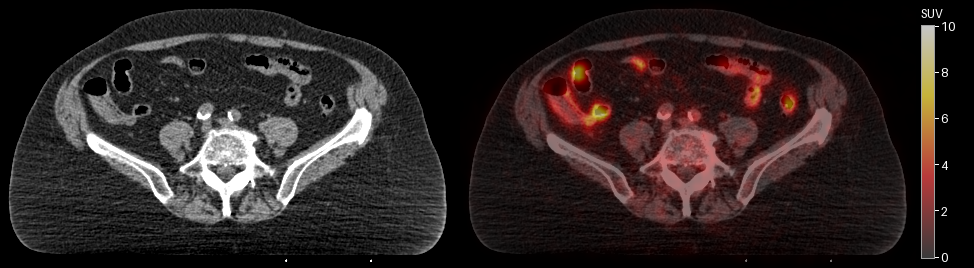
PET/CT with FDG, axial view; left: CT; right: fused PET/CT.
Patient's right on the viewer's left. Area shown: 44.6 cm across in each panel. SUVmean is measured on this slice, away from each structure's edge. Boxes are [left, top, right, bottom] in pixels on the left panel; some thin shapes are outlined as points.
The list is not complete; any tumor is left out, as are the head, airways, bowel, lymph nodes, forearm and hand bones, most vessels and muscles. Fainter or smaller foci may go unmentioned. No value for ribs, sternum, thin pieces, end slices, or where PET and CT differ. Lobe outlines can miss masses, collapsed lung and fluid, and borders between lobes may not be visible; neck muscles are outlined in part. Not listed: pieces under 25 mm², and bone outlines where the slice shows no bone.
Pelvic level.
Left common iliac artery: [228, 110, 241, 121]. Right common iliac artery at [196, 104, 212, 119]. Left common iliac vein at [219, 117, 238, 129]. Right common iliac vein at [201, 120, 210, 132]. Left deep back muscles [233, 191, 277, 221]: SUVmean about 0.8. Right deep back muscles, [175, 185, 220, 221], SUVmean about 1.0. Left gluteus medius, outline 348,142 357,142 360,147 351,159 312,186 299,189 299,180 310,165, SUVmean about 0.8. Right gluteus medius, [104, 157, 147, 187], SUVmean about 0.9. The left psoas is at [261, 117, 295, 147], SUVmean about 1.0. Right psoas, [161, 122, 192, 153], SUVmean about 1.3. The left ilium is at outline 359,107 371,113 371,126 363,141 348,141 308,164 284,206 276,194 288,167 337,136, SUVmean about 1.1. The right ilium is at outline 88,131 157,168 172,191 167,203 159,200 140,170 91,149 87,143, SUVmean about 0.9. The vertebra is at outline 225,130 247,134 256,157 267,167 266,172 251,175 243,187 229,194 228,215 224,214 222,197 216,188 202,176 189,175 181,170 199,153 212,132, SUVmean about 1.7.
There is also increased uptake at [124, 104, 148, 125], [111, 65, 124, 81], [291, 87, 299, 103], [325, 97, 334, 109] and [175, 60, 183, 69] (brightest of these: peak SUV 8.7 in this picture), outside the named organs.